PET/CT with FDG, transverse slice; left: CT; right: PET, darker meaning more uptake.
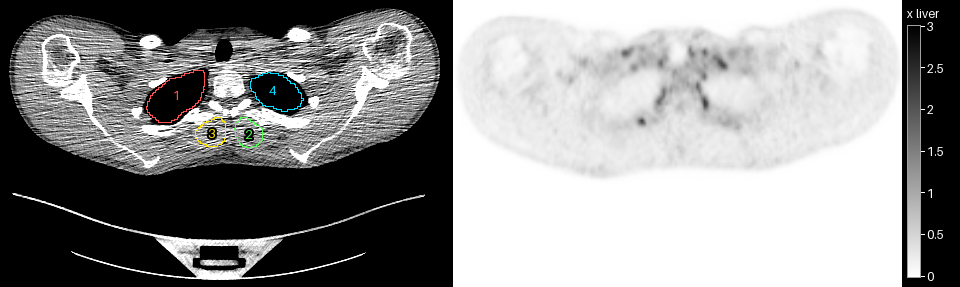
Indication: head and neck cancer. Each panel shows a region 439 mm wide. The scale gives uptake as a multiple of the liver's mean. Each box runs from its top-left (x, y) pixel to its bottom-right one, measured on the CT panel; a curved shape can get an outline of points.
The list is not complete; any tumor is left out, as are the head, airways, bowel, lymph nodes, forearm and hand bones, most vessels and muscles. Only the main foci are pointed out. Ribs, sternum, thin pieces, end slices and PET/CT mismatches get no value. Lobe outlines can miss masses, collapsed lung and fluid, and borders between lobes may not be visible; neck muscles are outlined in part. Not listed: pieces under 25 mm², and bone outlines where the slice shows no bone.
Level of the thoracic inlet.
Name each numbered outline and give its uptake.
1: right upper lobe, mean uptake 0.2 times the liver's
2: left deep back muscles, mean uptake 0.3 times the liver's
3: right deep back muscles, mean uptake 0.3 times the liver's
4: left upper lobe, mean uptake 0.2 times the liver's
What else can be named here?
Left clavicle: (288, 29) to (310, 41)
Right clavicle: (140, 36) to (160, 48)
Left humerus: (362, 23) to (411, 79); mean uptake 0.1 times the liver's
Right humerus: (41, 34) to (79, 87); mean uptake 0.1 times the liver's
Left scapula: outline (364, 65) (388, 83) (383, 88) (371, 88) (357, 114) (346, 125) (355, 102) (354, 87) and (294, 143) to (319, 162); mean uptake 0.4 times the liver's
Right scapula: outline (82, 74) (92, 94) (93, 114) (106, 133) (93, 123) (80, 102) (61, 95) (61, 89) and (118, 144) to (156, 167); mean uptake 0.4 times the liver's
Vertebrae (parts of two levels): (214, 70) to (244, 96) and (230, 99) to (249, 115) and (210, 102) to (228, 114) and (246, 110) to (264, 123) and (195, 111) to (213, 124); mean uptake 0.9 times the liver's
Right ribs: (149, 77) to (165, 86) and (132, 108) to (140, 116) and outline (194, 109) (199, 111) (193, 120) (179, 123) (168, 134) (149, 133) (141, 129) (141, 127) (150, 126) (165, 127) (171, 130) (172, 125) (181, 121)
Left ribs: (288, 73) to (304, 81) and (309, 97) to (318, 106) and (261, 109) to (308, 127)
Focal uptake in the lower neck or upper chest, left of the midline, next to the left upper lobe, at (260, 56) to (273, 68): peak uptake 2.2 times the liver's mean.